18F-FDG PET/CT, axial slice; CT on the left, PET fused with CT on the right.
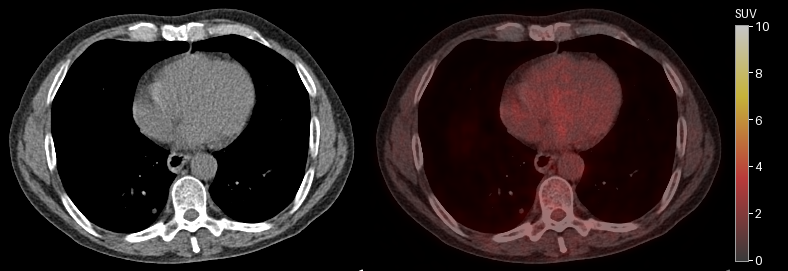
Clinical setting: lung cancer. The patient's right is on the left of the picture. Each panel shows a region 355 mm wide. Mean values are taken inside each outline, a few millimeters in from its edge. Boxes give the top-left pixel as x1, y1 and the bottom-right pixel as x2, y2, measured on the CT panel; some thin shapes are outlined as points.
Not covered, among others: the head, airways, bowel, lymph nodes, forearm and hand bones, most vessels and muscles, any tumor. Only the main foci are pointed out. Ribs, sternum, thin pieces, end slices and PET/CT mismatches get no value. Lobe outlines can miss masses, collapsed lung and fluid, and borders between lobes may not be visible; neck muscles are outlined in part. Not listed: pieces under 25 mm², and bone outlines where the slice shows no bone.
Thoracic level.
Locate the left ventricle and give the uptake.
At x1=184 y1=69 x2=245 y2=134; SUVmean 1.7.
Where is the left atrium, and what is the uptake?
At x1=172 y1=114 x2=216 y2=148; SUVmean 1.8.
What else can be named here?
Left deep back muscles: x1=198 y1=231 x2=245 y2=250; SUVmean 1.0
Right atrium: x1=129 y1=85 x2=173 y2=139; SUVmean 1.5
Sternum: x1=160 y1=25 x2=188 y2=40
Right ribs: x1=47 y1=65 x2=66 y2=104 and x1=46 y1=135 x2=56 y2=171 and outline 64,197 70,199 74,207 90,223 91,228 100,236 86,230 71,215 71,212 64,205 and x1=126 y1=223 x2=162 y2=241
Right ventricle: x1=157 y1=52 x2=223 y2=96; SUVmean 1.4
Aorta: x1=191 y1=152 x2=217 y2=179; SUVmean 1.5
Vertebrae (parts of two levels): x1=161 y1=177 x2=222 y2=241 and x1=191 y1=237 x2=197 y2=251; SUVmean 1.5
Left upper lobe: outline 223,35 239,35 276,52 296,69 307,93 283,96 254,113 258,94 252,72 228,51 194,47 194,43; SUVmean 0.4
Right middle lobe: x1=52 y1=40 x2=187 y2=136; SUVmean 0.4
Myocardium: outline 226,60 242,63 250,71 256,98 247,124 233,138 221,141 217,135 234,124 244,104 246,88 241,75 233,68 226,68 205,93 189,93 189,89; SUVmean 1.4
Right lower lobe: x1=54 y1=115 x2=174 y2=231; SUVmean 0.6
Left ribs: x1=260 y1=39 x2=268 y2=45 and x1=297 y1=65 x2=314 y2=94 and x1=309 y1=119 x2=319 y2=156 and outline 309,169 313,171 313,176 307,193 291,213 295,205 295,195 and x1=221 y1=220 x2=268 y2=231
Right deep back muscles: x1=143 y1=232 x2=190 y2=253; SUVmean 0.9
Left lower lobe: x1=209 y1=94 x2=310 y2=222; SUVmean 0.5